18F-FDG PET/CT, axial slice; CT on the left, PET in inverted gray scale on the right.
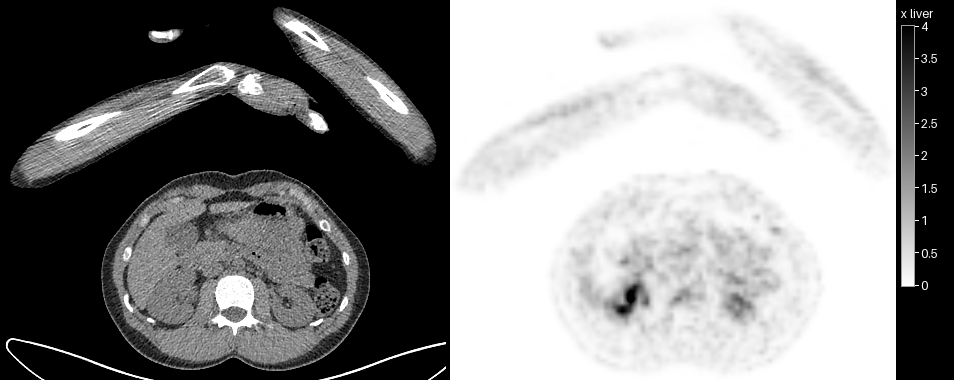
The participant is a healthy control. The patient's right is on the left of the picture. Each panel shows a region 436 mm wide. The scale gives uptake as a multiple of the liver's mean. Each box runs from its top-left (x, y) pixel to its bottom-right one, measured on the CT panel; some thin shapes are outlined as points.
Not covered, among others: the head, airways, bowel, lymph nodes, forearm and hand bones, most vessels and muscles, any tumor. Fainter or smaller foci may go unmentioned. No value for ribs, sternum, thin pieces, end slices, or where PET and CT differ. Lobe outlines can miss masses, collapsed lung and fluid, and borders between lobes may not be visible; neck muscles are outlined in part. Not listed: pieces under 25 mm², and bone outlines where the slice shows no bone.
The slice passes through the abdomen.
The gallbladder is at (166, 222) to (197, 253), mean uptake 0.5 times the liver's. Left kidney at (272, 286) to (314, 325). The right kidney is at (147, 271) to (192, 322). Liver at outline (190, 199) (203, 200) (205, 210) (188, 221) (166, 228) (165, 242) (175, 251) (177, 266) (158, 280) (148, 304) (138, 309) (127, 289) (127, 267) (133, 248) (156, 217) (173, 205) and (209, 200) to (254, 213). Pancreas, (196, 240) to (226, 259), mean uptake 0.6 times the liver's. Stomach, (244, 199) to (295, 219), mean uptake 0.2 times the liver's. Aorta: (232, 257) to (244, 270). Inferior vena cava: (202, 262) to (221, 276). Left deep back muscles, (238, 328) to (310, 360), mean uptake 0.3 times the liver's. Right deep back muscles, (157, 328) to (230, 357), mean uptake 0.3 times the liver's. The left psoas is at (254, 281) to (268, 316), mean uptake 0.3 times the liver's. The right psoas is at (198, 283) to (214, 314), mean uptake 0.4 times the liver's. Vertebra, (211, 275) to (259, 333), mean uptake 1.0 times the liver's. Right ribs: (123, 248) to (130, 259) and (124, 295) to (131, 311). Left ribs at (320, 221) to (330, 230) and (343, 254) to (348, 263) and (340, 298) to (347, 310) and (311, 320) to (322, 325).
Increased uptake in or close to the left kidney lies at (282, 295) to (299, 307); peak uptake 2.5 times the liver's mean. On PET there is increased uptake at (162, 281) to (192, 316) and (192, 296) to (198, 304), in or next to the right kidney (highest among them: peak over 4 x liver, where the scale ends).